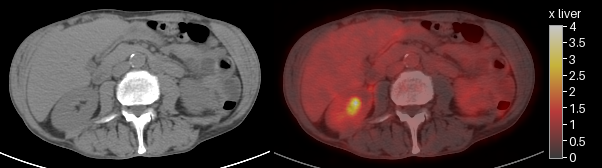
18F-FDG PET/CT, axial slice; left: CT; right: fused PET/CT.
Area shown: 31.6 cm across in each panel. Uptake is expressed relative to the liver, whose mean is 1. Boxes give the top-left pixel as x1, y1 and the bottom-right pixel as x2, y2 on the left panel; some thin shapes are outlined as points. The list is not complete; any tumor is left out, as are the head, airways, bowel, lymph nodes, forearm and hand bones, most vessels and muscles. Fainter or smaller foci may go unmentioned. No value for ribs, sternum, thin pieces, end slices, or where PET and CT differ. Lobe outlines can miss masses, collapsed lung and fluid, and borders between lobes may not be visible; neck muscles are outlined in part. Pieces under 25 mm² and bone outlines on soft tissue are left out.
Abdominal level.
The gallbladder is at x1=88 y1=63 x2=92 y2=69. Left kidney, x1=182 y1=81 x2=201 y2=111, mean uptake 1.1 times the liver's. Right kidney, x1=52 y1=87 x2=96 y2=129, mean uptake 1.3 times the liver's. Liver, x1=27 y1=18 x2=128 y2=121, mean uptake on this slice 1.0 times the whole liver's mean. Stomach x1=125 y1=23 x2=161 y2=42: mean uptake 0.9 times the liver's. Aorta: x1=129 y1=53 x2=145 y2=67. Inferior vena cava at x1=112 y1=62 x2=128 y2=75. The left deep back muscles are at x1=146 y1=120 x2=194 y2=153, mean uptake 0.3 times the liver's. The right deep back muscles are at x1=78 y1=124 x2=136 y2=155, mean uptake 0.4 times the liver's. Left psoas x1=161 y1=76 x2=176 y2=109: mean uptake 0.3 times the liver's. The right psoas is at x1=99 y1=83 x2=113 y2=111, mean uptake 0.4 times the liver's. The vertebra is at x1=117 y1=72 x2=158 y2=104 and outline 125,113 137,118 149,114 150,118 141,132 144,149 141,153 138,151 139,140 136,126 132,121 126,119 and x1=101 y1=116 x2=113 y2=121, mean uptake 0.7 times the liver's.
On PET there is increased uptake at x1=73 y1=98 x2=86 y2=114, in or next to the right kidney (peak above 4 times the liver's mean, the top of the scale).